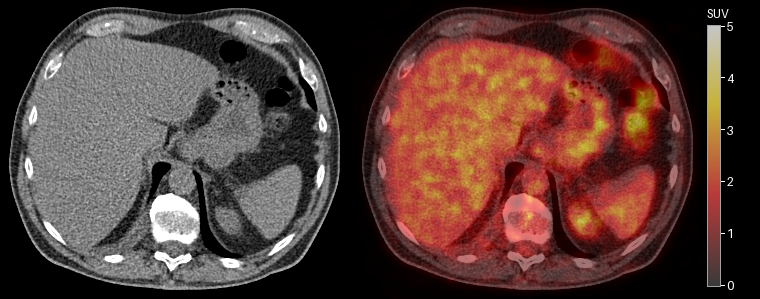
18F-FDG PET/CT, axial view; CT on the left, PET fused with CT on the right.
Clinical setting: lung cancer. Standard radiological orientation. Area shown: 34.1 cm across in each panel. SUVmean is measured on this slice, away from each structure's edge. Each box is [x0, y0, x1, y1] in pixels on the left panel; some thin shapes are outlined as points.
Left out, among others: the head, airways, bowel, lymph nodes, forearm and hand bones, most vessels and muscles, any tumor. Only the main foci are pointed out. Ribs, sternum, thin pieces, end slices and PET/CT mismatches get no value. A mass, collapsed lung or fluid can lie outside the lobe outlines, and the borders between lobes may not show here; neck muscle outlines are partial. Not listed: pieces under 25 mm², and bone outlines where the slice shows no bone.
Level of the lung bases and upper abdomen.
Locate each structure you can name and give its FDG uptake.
| Structure | Location | Uptake |
|---|---|---|
| left kidney | [214, 206, 241, 234] | SUVmean 3.0 |
| liver | [31, 38, 218, 246] | SUVmean 2.3 |
| left lower lobe | outline 197,179 199,179 208,232 225,252 232,255 219,254 206,245 200,226 202,210 | - |
| right lower lobe | [154, 162, 168, 189] | - |
| left upper lobe | [303, 82, 313, 101] | - |
| spleen | [239, 166, 301, 238] | SUVmean 1.9 |
| stomach | [185, 76, 262, 168] | SUVmean 2.1 |
| aorta | [168, 166, 195, 194] | SUVmean 1.9 |
| inferior vena cava | [145, 141, 155, 149] | - |
| left deep back muscles | [176, 261, 232, 280] | SUVmean 0.5 |
| right deep back muscles | [113, 255, 165, 278] | SUVmean 0.6 |
| vertebrae (parts of two levels) | [154, 194, 197, 217] and [154, 227, 196, 243] and [154, 252, 191, 269] | - |
| right ribs | [45, 61, 61, 77] and [29, 106, 36, 123] and [25, 158, 31, 177] and [43, 221, 64, 243] and [105, 255, 121, 262] | - |
| left ribs | [300, 59, 302, 68] and [305, 75, 316, 88] and [319, 115, 325, 131] and [317, 164, 324, 186] and [270, 233, 293, 254] and [222, 259, 239, 266] | - |